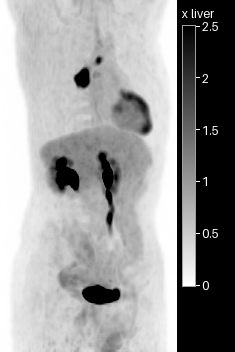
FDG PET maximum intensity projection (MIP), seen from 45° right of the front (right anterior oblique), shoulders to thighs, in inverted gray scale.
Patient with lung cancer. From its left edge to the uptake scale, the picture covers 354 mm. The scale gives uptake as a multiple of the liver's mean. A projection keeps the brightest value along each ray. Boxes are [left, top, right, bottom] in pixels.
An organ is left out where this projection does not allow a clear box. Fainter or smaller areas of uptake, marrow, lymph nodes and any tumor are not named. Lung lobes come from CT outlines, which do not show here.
[{"structure": "heart", "location": "[87, 79, 152, 135]", "uptake": "peak uptake 2.4 times the liver's mean"}, {"structure": "left kidney", "location": "[89, 144, 126, 197]", "uptake": "peak over 2.5 x liver, where the scale ends"}, {"structure": "right kidney", "location": "[44, 151, 78, 195]", "uptake": "peak over 2.5 x liver, where the scale ends"}, {"structure": "urinary bladder", "location": "[80, 284, 121, 305]", "uptake": "peak over 2.5 x liver, where the scale ends"}]
Focal uptake in the right lung field, in or next to the right lower lobe, at [73, 66, 91, 87]: peak over 2.5 x liver, where the scale ends. There is a focus of increased uptake in the chest, near the midline (peak over 2.5 x liver, where the scale ends), at [93, 56, 101, 65].
Further areas of uptake project over the abdomen or pelvis at [104, 183, 114, 227]; peak over 2.5 x liver, where the scale ends.